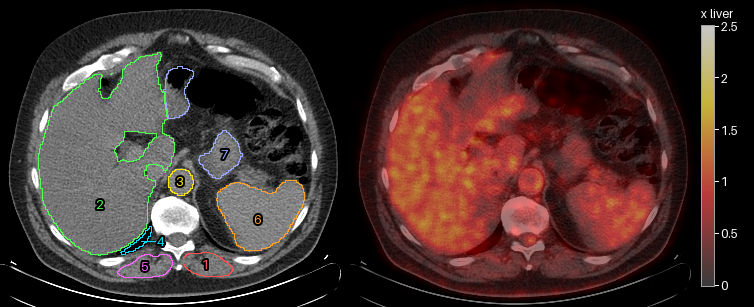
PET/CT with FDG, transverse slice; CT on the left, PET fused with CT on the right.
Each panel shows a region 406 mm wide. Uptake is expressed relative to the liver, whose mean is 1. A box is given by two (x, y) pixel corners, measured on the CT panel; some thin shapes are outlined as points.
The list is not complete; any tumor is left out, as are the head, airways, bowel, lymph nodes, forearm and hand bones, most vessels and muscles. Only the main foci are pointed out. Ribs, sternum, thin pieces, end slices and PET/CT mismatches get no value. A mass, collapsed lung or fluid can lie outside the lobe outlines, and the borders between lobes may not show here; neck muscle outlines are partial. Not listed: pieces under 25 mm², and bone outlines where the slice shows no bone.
Level of the lung bases and upper abdomen.
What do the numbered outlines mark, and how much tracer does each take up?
1: left deep back muscles, mean uptake 0.3 times the liver's
2: liver, here 1.0 times the whole liver's mean
3: aorta, mean uptake 0.9 times the liver's
4: right lower lobe
5: right deep back muscles, mean uptake 0.4 times the liver's
6: spleen, mean uptake 0.8 times the liver's
7: stomach, mean uptake 0.5 times the liver's
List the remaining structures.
Pancreas: (253, 171)-(265, 179)
Inferior vena cava: (147, 165)-(164, 179)
Portal and splenic vein: (124, 143)-(143, 160) and (238, 171)-(252, 183); mean uptake 0.8 times the liver's
Vertebrae (parts of two levels): outline (170, 197) (191, 206) (196, 211) (197, 216) (193, 218) (184, 209) (176, 205) (165, 207) (159, 205) (162, 200) and (158, 220)-(192, 234) and (162, 244)-(193, 258)
Right ribs: (40, 110)-(47, 130) and (32, 168)-(37, 187) and (50, 225)-(68, 244) and (99, 258)-(123, 265)
Left ribs: (298, 101)-(304, 119) and (312, 152)-(316, 167) and (295, 207)-(306, 225) and (235, 256)-(259, 263)